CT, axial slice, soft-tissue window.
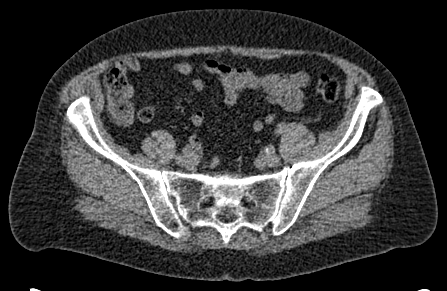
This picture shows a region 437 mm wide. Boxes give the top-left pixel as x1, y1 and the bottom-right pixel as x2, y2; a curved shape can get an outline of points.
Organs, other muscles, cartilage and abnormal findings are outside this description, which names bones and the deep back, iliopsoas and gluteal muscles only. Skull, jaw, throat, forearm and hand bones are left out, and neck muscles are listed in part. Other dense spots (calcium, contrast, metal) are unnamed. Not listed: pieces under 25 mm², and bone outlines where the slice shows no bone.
The slice passes through the pelvis.
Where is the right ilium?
Outline 83,95 88,96 97,131 117,155 135,166 164,172 162,182 177,219 184,227 184,234 175,237 158,225 137,181 119,163 92,148 71,122 69,106.
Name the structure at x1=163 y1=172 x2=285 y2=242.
Sacrum.
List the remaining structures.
Left iliopsoas: x1=278 y1=99 x2=358 y2=160
Right deep back muscles: x1=191 y1=229 x2=221 y2=248
Right iliopsoas: x1=101 y1=129 x2=174 y2=166
Left deep back muscles: x1=234 y1=230 x2=261 y2=249
Right gluteus maximus: outline 80,196 96,199 117,212 134,216 159,230 173,245 155,245 89,219 75,208 75,199
Left gluteus medius: outline 382,115 390,123 391,146 387,168 381,177 321,208 306,211 306,203 315,186 334,167 365,146 375,121
Right gluteus medius: x1=61 y1=138 x2=147 y2=214
Left gluteus maximus: x1=280 y1=195 x2=370 y2=246
Left ilium: outline 362,87 378,92 381,102 368,110 356,143 332,160 314,179 294,222 281,234 274,234 275,216 286,191 285,170 302,161 321,158 342,142 359,111